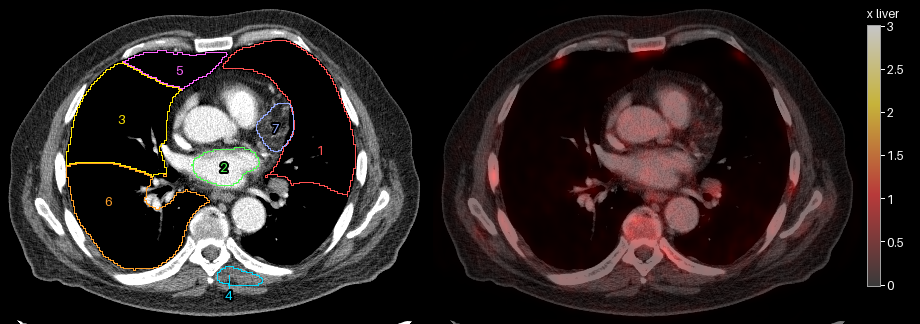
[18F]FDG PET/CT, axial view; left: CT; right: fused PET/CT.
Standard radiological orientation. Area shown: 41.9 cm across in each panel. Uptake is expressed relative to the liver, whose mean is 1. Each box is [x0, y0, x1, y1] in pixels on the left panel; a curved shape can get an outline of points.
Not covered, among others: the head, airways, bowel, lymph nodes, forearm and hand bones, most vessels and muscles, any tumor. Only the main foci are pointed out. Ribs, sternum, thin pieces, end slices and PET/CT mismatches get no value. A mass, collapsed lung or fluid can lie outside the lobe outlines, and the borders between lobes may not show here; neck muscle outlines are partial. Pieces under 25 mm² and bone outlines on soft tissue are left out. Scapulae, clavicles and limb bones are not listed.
Thoracic level.
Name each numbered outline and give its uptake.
1: left upper lobe, mean uptake 0.1 times the liver's
2: left atrium, mean uptake 0.4 times the liver's
3: right middle lobe, mean uptake 0.1 times the liver's
4: left deep back muscles, mean uptake 0.2 times the liver's
5: right upper lobe, mean uptake 0.1 times the liver's
6: right lower lobe, mean uptake 0.1 times the liver's
7: myocardium, mean uptake 0.2 times the liver's
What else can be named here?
Left lower lobe: [242, 183, 347, 263]; mean uptake 0.2 times the liver's
Right atrium: [171, 100, 190, 134]
Right ventricle: [214, 80, 262, 122]; mean uptake 0.3 times the liver's
Aorta: [183, 107, 233, 142] and [231, 197, 266, 233]; mean uptake 0.4 times the liver's
Right deep back muscles: [167, 266, 204, 288]; mean uptake 0.2 times the liver's
Sternum: [194, 37, 232, 51]
Vertebrae (parts of two levels): [191, 214, 201, 223] and [220, 218, 227, 234] and [190, 243, 207, 260] and [214, 248, 229, 260] and [191, 258, 227, 274]
Right ribs: [122, 49, 130, 57] and [65, 86, 84, 123] and [56, 154, 64, 193] and outline 66,211 70,212 81,229 84,237 82,245 90,256 82,250 68,228 and outline 188,238 192,241 192,250 174,273 144,283 120,280 120,275 144,274 168,263 183,249
Left ribs: [294, 37, 309, 51] and [340, 91, 358, 125] and [357, 152, 366, 185] and outline 350,204 352,204 352,213 346,228 330,250 325,253 333,242 334,227 337,221 and outline 230,239 254,260 287,271 263,273 248,268 228,248